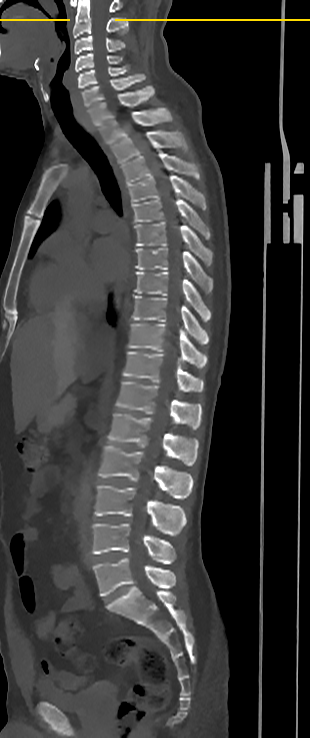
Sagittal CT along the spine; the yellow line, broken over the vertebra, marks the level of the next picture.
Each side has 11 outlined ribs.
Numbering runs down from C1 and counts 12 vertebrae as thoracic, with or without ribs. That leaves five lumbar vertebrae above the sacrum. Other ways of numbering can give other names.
Level: C2.
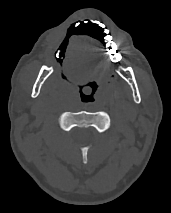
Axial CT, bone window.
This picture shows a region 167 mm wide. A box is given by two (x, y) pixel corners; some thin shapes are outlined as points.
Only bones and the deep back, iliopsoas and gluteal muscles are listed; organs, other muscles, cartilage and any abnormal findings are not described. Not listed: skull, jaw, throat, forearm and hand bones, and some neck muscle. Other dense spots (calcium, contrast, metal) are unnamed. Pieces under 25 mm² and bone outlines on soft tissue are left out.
C2 vertebra: (58, 111)-(110, 134) and (78, 143)-(94, 165).